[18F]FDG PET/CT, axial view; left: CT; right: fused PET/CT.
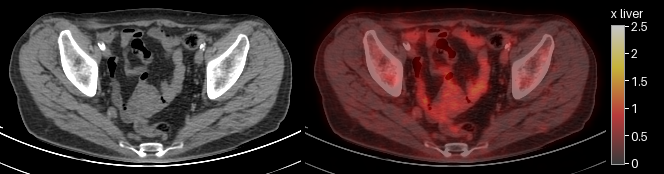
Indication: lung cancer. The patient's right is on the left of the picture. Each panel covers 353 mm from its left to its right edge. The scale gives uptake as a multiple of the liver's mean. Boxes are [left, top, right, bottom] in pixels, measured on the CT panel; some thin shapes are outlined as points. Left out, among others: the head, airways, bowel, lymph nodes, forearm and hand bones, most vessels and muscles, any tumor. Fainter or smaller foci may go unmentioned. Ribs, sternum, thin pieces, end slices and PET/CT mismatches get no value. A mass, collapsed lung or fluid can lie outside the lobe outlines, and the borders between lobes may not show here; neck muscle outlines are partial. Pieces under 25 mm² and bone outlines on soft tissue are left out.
The slice passes through the pelvis.
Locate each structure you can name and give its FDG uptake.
Outlined structures:
Left external iliac artery: [199, 44, 205, 51]
Right external iliac artery: [98, 42, 104, 49]
Left external iliac vein: [194, 51, 202, 64]
Right external iliac vein: [102, 49, 110, 58]
Left gluteus maximus: outline 265,102 269,102 268,111 256,123 200,146 190,144 198,134 224,117 249,111; about 0.3 x liver
Right gluteus maximus: outline 33,91 60,109 105,131 117,143 118,148 111,149 59,127 40,110; about 0.4 x liver
Left gluteus medius: outline 264,40 273,44 279,56 280,70 274,89 255,105 227,111 225,105 262,72; about 0.3 x liver
Right gluteus medius: outline 33,37 38,40 38,64 77,104 79,111 49,100 27,83 21,58 24,46; about 0.3 x liver
Left gluteus minimus: outline 257,38 263,40 257,72 238,91 227,96 228,90 247,68 252,44; about 0.3 x liver
Right gluteus minimus: outline 46,32 53,38 55,61 75,91 63,86 41,61 39,50 42,36; about 0.3 x liver
Left iliopsoas muscle: outline 241,23 249,26 248,31 239,34 218,56 207,60 204,55 207,48; about 0.3 x liver
Right iliopsoas muscle: outline 60,21 71,24 90,40 98,51 96,59 90,58 68,31 58,27 57,23; about 0.4 x liver
Left iliac bone: [207, 34, 249, 98]; about 0.5 x liver
Right iliac bone: [58, 31, 97, 96]; about 0.6 x liver
Sacrum: [120, 142, 182, 155]